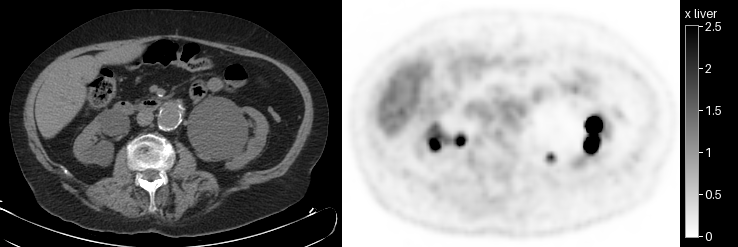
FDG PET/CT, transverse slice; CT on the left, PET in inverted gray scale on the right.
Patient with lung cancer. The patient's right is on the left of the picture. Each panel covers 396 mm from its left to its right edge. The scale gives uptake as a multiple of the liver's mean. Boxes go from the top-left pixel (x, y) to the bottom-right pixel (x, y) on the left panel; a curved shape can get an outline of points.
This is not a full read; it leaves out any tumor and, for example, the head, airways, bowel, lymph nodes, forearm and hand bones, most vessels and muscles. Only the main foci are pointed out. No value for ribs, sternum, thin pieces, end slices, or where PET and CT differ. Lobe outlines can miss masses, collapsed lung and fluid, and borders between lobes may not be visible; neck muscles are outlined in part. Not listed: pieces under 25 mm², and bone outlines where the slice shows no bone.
Abdomen.
Left kidney, (221, 108) to (268, 169), mean uptake 1.6 times the liver's. Right kidney at (74, 117) to (117, 165). Liver, outline (130, 43) (142, 43) (146, 48) (134, 60) (100, 66) (97, 75) (85, 84) (83, 105) (73, 119) (53, 137) (45, 138) (36, 122) (35, 103) (53, 63) (81, 56) (93, 57) (100, 52), here 1.0 times the whole liver's mean. Aorta (158, 103) to (181, 130): mean uptake 0.9 times the liver's. Inferior vena cava (136, 111) to (153, 125): mean uptake 0.9 times the liver's. Left deep back muscles, (157, 181) to (209, 219), mean uptake 0.3 times the liver's. Right deep back muscles, (91, 187) to (147, 216), mean uptake 0.4 times the liver's. The left psoas is at (176, 147) to (194, 175), mean uptake 0.3 times the liver's. Right psoas, (114, 149) to (127, 178), mean uptake 0.3 times the liver's. Vertebrae (parts of two levels): (128, 135) to (171, 163) and (138, 164) to (163, 169) and (160, 170) to (167, 183) and (135, 174) to (141, 184) and (140, 180) to (161, 210).
Increased uptake in or close to the left kidney lies at (241, 116) to (260, 153); peak over 2.5 x liver, where the scale ends. On PET there is increased uptake at (87, 137) to (98, 150) and (114, 136) to (122, 145), in or next to the right kidney (highest among them: peak over 2.5 x liver, where the scale ends).